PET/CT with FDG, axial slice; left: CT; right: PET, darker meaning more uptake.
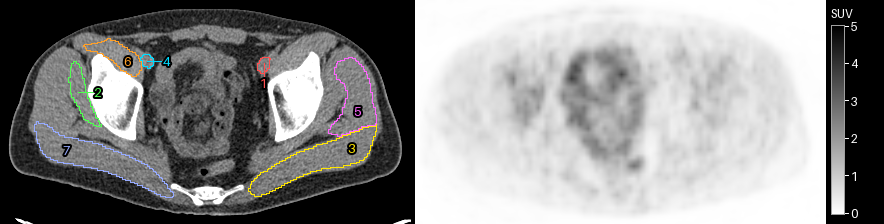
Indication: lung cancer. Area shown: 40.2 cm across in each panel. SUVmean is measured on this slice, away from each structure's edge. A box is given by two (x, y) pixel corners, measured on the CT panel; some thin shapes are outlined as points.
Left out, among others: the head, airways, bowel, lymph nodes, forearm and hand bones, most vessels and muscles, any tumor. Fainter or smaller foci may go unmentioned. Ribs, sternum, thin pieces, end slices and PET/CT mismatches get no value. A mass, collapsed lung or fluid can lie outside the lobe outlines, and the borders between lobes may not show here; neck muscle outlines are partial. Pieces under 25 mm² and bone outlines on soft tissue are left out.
Pelvic level.
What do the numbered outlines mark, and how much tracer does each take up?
1: left external iliac or femoral vein
2: right gluteus minimus, mean SUV 0.8
3: left gluteus maximus, mean SUV 0.6
4: right external iliac vein
5: left gluteus medius, mean SUV 0.7
6: right iliopsoas muscle, mean SUV 0.8
7: right gluteus maximus, mean SUV 0.6
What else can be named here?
Left external iliac artery: (268, 51)-(276, 57)
Right external iliac artery: (133, 47)-(142, 57)
Right gluteus medius: (34, 61)-(78, 136); mean SUV 0.7
Left gluteus minimus: (311, 58)-(339, 130); mean SUV 0.6
Left iliopsoas muscle: (270, 37)-(326, 71); mean SUV 0.7
Left iliac bone and acetabulum: (267, 53)-(322, 141); mean SUV 1.1
Right iliac bone and acetabulum: (88, 54)-(142, 139); mean SUV 1.4
Sacrum: (171, 185)-(242, 205); mean SUV 0.7